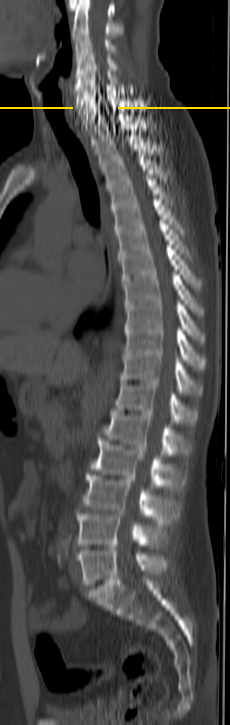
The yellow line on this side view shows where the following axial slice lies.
Level: C7.
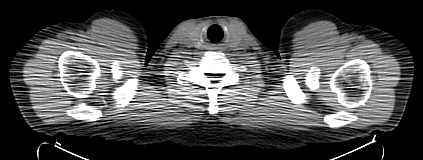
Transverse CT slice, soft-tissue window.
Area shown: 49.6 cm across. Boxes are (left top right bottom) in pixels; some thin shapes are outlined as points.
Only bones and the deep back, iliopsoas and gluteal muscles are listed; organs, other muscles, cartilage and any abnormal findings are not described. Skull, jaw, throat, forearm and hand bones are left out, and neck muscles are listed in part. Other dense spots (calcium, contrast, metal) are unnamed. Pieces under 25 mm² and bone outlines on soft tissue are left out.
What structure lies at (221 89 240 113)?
Left deep back muscles (part).
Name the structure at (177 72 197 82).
Part of T1.
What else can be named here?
Left humerus: (330 59 371 107)
Left scapula: (325 107 355 126) and (306 69 318 89)
C7 vertebra: outline 207,53 221,54 232,69 245,68 237,73 234,83 223,85 219,89 215,95 214,109 211,107 207,88 198,83 187,64 189,62 198,67
Right clavicle: (113 78 136 106)
Right deep back muscles (part): (180 85 203 110)
Right humerus: (58 51 99 98)
Left clavicle: (284 75 308 104)
Right scapula: (70 102 100 120) and (113 63 121 79)